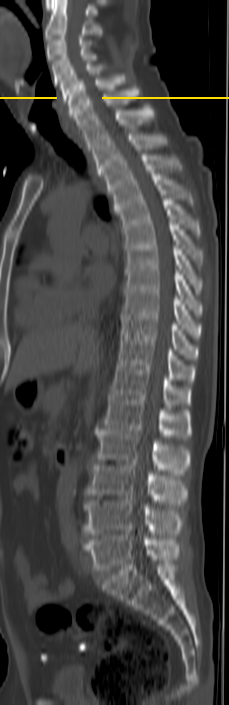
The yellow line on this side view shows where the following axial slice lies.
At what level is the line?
The line crosses the C6 vertebral body.
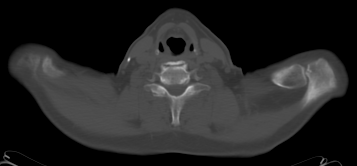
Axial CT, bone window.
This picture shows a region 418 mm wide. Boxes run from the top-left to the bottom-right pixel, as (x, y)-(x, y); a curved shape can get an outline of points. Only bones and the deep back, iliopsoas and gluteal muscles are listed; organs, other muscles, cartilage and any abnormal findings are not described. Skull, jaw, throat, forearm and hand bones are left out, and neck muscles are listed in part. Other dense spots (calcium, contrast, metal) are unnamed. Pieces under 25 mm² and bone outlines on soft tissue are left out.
Anatomy:
Part of C5: (167, 62)-(178, 64)
C6 vertebra: (150, 62)-(199, 84)
Part of C7: outline (153, 83) (163, 87) (172, 96) (181, 95) (188, 86) (196, 83) (209, 88) (191, 93) (184, 99) (178, 115) (179, 122) (174, 125) (171, 99) (166, 95) (154, 95) (144, 87)
Left clavicle: (273, 66)-(306, 88)
Right clavicle: (43, 59)-(56, 73)
Left scapula: (304, 61)-(333, 102)
Left deep back muscles (part): (182, 100)-(208, 128)
Right deep back muscles (part): (142, 99)-(167, 125)